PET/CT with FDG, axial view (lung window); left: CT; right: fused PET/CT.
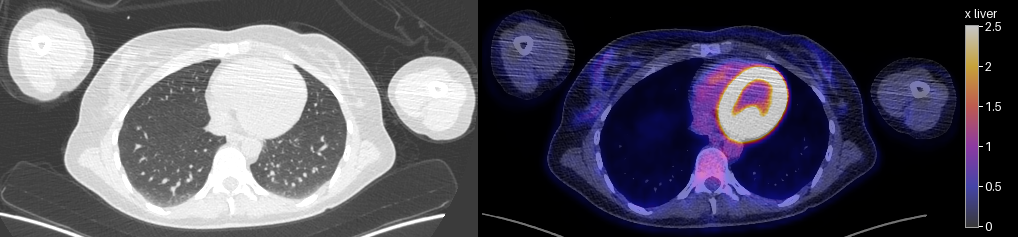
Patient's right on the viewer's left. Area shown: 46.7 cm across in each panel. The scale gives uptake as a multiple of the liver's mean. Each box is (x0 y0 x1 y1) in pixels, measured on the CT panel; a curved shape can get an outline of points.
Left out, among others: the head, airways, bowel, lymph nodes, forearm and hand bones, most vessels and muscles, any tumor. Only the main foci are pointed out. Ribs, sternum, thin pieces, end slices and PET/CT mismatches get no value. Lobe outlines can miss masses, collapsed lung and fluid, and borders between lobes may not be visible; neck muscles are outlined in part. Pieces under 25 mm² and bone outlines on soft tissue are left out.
The slice passes through the chest.
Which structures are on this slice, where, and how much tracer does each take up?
| Structure | Location | Uptake |
|---|---|---|
| left lower lobe | (250 121 347 200) | mean uptake 0.2 times the liver's |
| right lower lobe | (118 110 226 208) | mean uptake 0.2 times the liver's |
| right middle lobe | (125 58 220 118) | mean uptake 0.1 times the liver's |
| left upper lobe | (294 64 344 126) | mean uptake 0.2 times the liver's |
| myocardium | outline 284,67 296,71 305,84 306,100 302,112 288,129 277,135 255,135 241,124 238,110 247,94 264,76 | peak above 2.5 times the liver's mean, the top of the scale |
| right atrium | (209 97 229 123) | - |
| left ventricle | (247 74 299 127) | mean uptake 2.1 times the liver's |
| right ventricle | (214 59 283 110) | mean uptake 1.2 times the liver's |
| aorta | (242 138 261 157) | mean uptake 1.0 times the liver's |
| inferior vena cava | (210 121 232 134) | - |
| left deep back muscles | (237 198 282 215) | mean uptake 0.3 times the liver's |
| right deep back muscles | (190 196 228 213) | mean uptake 0.3 times the liver's |
| left humerus | (428 81 447 97) | mean uptake 0.2 times the liver's |
| right humerus | (32 35 51 55) | mean uptake 0.2 times the liver's |
| sternum | (217 45 237 56) | - |
| vertebrae (parts of two levels) | (214 148 256 200) and (229 199 233 212) | mean uptake 1.0 times the liver's |
| right ribs | (164 67 171 75) and (120 105 128 120) and (112 131 117 143) and (113 153 120 169) and (123 174 131 192) and (195 175 215 198) and (146 204 169 213) | - |
| left ribs | (331 87 342 101) and (347 121 351 132) and (344 145 350 160) and (331 168 339 186) and (247 174 267 194) and (297 194 316 206) | - |